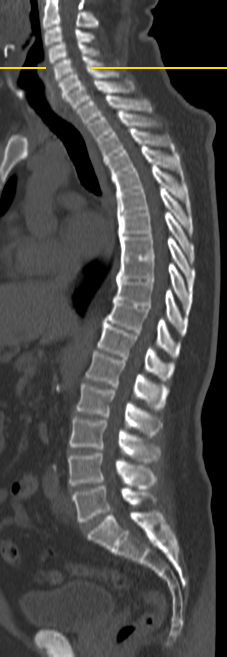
The yellow line on this side view shows where the following axial slice lies.
The slice is at C5.
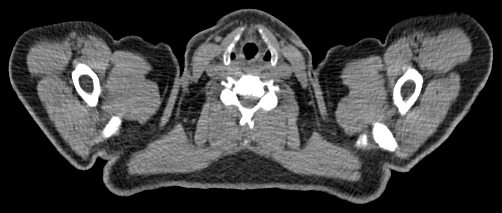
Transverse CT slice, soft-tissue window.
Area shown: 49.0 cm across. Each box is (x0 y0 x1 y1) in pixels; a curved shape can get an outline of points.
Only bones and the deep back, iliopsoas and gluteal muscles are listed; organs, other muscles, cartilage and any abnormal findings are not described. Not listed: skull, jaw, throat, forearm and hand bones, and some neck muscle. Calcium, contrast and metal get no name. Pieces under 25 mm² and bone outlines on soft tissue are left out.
The C5 vertebra is at (221 76 279 95) and (229 96 252 127). Part of C6 at (261 93 275 107) and (223 90 234 102). Left clavicle: (356 134 366 147). Left humerus at (393 69 421 115). The right humerus is at (73 64 100 107). Left scapula: (372 123 397 151). Right scapula: (101 116 121 139). The left deep back muscles (part) are at (255 117 275 144).